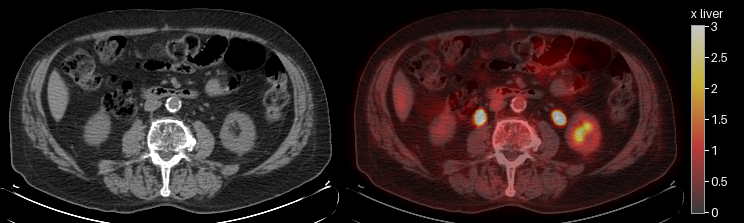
18F-FDG PET/CT, axial slice; left: CT; right: fused PET/CT.
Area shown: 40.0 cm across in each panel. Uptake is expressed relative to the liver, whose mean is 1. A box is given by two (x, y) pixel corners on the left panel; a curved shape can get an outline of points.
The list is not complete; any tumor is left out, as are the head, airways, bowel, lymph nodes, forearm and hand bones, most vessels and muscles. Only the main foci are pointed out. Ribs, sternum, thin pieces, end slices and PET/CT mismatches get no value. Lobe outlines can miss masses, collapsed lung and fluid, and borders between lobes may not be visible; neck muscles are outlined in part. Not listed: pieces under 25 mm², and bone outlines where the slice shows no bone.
Abdominal level.
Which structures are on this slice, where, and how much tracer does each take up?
Left kidney (219, 111)-(255, 153): mean uptake 1.0 times the liver's. Right kidney: (83, 113)-(110, 144). The liver is at (47, 70)-(68, 121). Aorta: (165, 97)-(181, 110). Inferior vena cava at (145, 100)-(160, 110). Left deep back muscles (172, 167)-(218, 198): mean uptake 0.4 times the liver's. The right deep back muscles are at (107, 167)-(159, 197), mean uptake 0.4 times the liver's. The left psoas is at (195, 123)-(212, 158), mean uptake 0.4 times the liver's. Right psoas, (122, 122)-(143, 155), mean uptake 0.5 times the liver's. The vertebra is at (144, 120)-(189, 196), mean uptake 0.8 times the liver's.
Increased uptake in or close to the left kidney lies at (231, 124)-(244, 140); peak above 3 times the liver's mean, the top of the scale.
Further areas of uptake in the abdomen or pelvis: (207, 110)-(220, 124) and (129, 110)-(140, 124); brightest of these: peak above 3 times the liver's mean, the top of the scale.